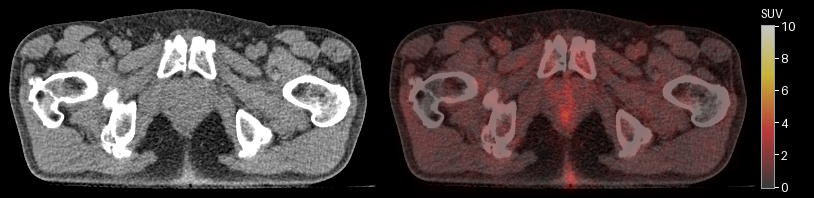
[18F]FDG PET/CT, axial view; CT on the left, PET fused with CT on the right.
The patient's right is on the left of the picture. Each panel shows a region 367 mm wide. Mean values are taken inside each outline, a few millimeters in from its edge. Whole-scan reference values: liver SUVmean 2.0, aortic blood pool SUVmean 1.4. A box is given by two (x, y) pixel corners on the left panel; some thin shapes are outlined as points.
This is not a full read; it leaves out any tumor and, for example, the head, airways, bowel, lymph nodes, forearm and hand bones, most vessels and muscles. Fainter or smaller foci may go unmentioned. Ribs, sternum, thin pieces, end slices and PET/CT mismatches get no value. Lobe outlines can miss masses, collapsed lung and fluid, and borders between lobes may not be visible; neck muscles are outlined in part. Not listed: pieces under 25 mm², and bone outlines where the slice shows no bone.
Pelvis.
Structures:
- Left femoral artery: (256, 42)-(266, 53)
- Right femoral artery: (110, 37)-(120, 48)
- Left femoral vein: (246, 46)-(255, 56)
- Right femoral vein: (119, 42)-(129, 51)
- Left gluteus maximus: (229, 132)-(343, 171); SUVmean 0.8
- Right gluteus maximus: (32, 126)-(152, 171); SUVmean 0.9
- Left iliopsoas: (270, 48)-(303, 73); SUVmean 1.0
- Right iliopsoas: (72, 39)-(108, 67); SUVmean 1.0
- Left ischium: (236, 109)-(271, 156); SUVmean 0.9
- Left pubic bone: (189, 37)-(215, 79); SUVmean 1.9
- Right ischium: (101, 100)-(135, 156); SUVmean 1.1
- Right pubic bone: (158, 37)-(186, 78); SUVmean 1.2
- Left femur: (282, 75)-(349, 127); SUVmean 0.6
- Right femur: (29, 71)-(99, 127); SUVmean 0.6